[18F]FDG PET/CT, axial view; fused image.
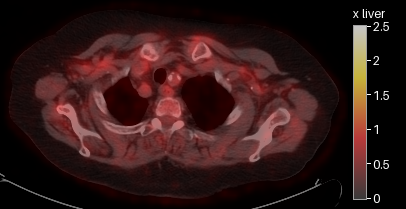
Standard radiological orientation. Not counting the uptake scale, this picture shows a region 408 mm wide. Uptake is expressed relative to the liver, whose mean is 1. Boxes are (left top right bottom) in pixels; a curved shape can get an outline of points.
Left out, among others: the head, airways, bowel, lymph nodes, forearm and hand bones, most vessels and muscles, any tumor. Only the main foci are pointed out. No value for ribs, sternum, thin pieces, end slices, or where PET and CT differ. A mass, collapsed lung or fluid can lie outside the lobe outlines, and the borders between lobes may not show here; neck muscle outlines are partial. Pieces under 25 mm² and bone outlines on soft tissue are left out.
The slice passes through the thoracic inlet.
| Structure | Location | Uptake |
|---|---|---|
| upper lobe of the left lung | (184 78 231 128) | about 0.2 x liver |
| upper lobe of the right lung | (105 79 145 124) | about 0.2 x liver |
| right lobe of the thyroid | (153 57 170 67) | - |
| left paraspinal muscles | (170 133 193 153) | about 0.4 x liver |
| right paraspinal muscles | (137 132 161 152) | about 0.4 x liver |
| left clavicle | (192 43 212 59) | about 0.5 x liver |
| right clavicle | (139 44 159 59) | about 0.6 x liver |
| left scapula | outline 278,108 289,114 288,121 272,129 271,141 257,159 251,160 250,157 259,143 256,140 245,141 245,138 253,136 261,123 | about 0.4 x liver |
| right scapula | outline 61,104 71,105 79,124 100,137 83,137 83,145 88,150 88,155 80,152 81,144 72,129 70,119 58,112 57,107 | - |
| vertebrae (parts of two levels) | (156 97 180 117) and (141 119 160 134) and (173 121 181 126) and (166 124 181 135) and (182 130 192 138) | about 0.7 x liver |
| right ribs | (113 67 128 83) and (92 85 106 113) and (97 117 147 133) | - |
| left ribs | (214 65 230 90) and outline 244,94 248,96 246,109 232,122 226,124 227,117 238,106 and outline 189,124 199,133 208,135 229,133 229,135 219,140 202,139 193,134 194,133 188,126 | - |